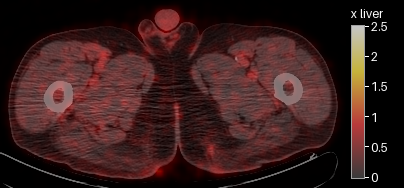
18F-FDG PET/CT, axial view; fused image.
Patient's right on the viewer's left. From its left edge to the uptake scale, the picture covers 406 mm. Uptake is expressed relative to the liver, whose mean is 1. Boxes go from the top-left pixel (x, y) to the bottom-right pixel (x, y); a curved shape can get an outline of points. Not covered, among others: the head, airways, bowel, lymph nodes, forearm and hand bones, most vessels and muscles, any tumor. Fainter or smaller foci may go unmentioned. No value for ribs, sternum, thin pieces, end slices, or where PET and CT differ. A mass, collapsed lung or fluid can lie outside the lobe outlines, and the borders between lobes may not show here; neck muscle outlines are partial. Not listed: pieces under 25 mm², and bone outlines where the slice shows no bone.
Upper thighs.
Left gluteus maximus, (246, 116) to (292, 150), about 0.3 x liver. Right gluteus maximus, (56, 124) to (128, 165), about 0.3 x liver. The left femur is at (274, 73) to (302, 104), about 0.2 x liver. Right femur, (43, 80) to (72, 113), about 0.4 x liver.